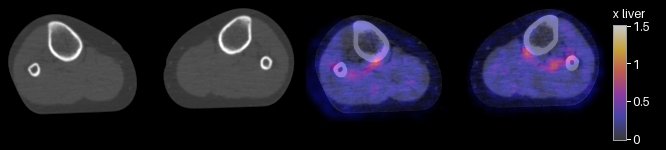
PET/CT with FDG, axial view (bone window); CT on the left, PET fused with CT on the right.
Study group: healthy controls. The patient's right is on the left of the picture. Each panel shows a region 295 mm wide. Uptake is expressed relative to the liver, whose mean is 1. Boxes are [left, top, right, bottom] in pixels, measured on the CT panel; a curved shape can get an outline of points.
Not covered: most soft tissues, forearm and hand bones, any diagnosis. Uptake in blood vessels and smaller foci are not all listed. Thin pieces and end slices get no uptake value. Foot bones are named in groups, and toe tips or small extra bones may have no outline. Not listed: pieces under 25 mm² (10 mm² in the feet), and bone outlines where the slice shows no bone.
Lower legs.
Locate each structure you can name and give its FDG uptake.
[{"structure": "left fibula", "location": "[260, 56, 272, 70]"}, {"structure": "right fibula", "location": "[28, 62, 40, 76]"}, {"structure": "left tibia", "location": "[218, 15, 251, 55]", "uptake": "mean uptake 0.1 times the liver's"}, {"structure": "right tibia", "location": "[47, 21, 82, 62]", "uptake": "mean uptake 0.2 times the liver's"}]